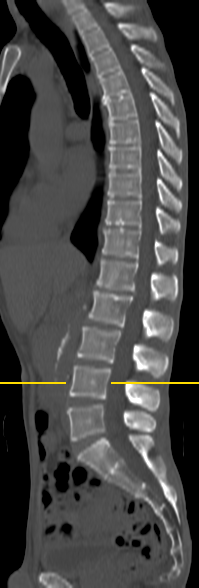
The yellow line on this side view shows where the following axial slice lies.
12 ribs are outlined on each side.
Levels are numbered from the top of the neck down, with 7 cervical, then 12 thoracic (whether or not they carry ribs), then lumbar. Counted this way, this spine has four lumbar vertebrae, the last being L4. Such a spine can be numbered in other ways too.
The slice is at L3.
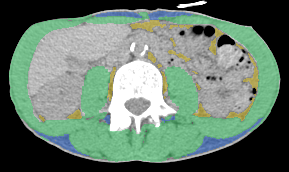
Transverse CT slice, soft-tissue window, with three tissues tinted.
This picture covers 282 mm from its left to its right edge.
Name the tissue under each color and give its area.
Blue: subcutaneous fat, 12 cm²
Green: skeletal muscle, 130 cm²
Yellow: visceral fat, 13 cm²